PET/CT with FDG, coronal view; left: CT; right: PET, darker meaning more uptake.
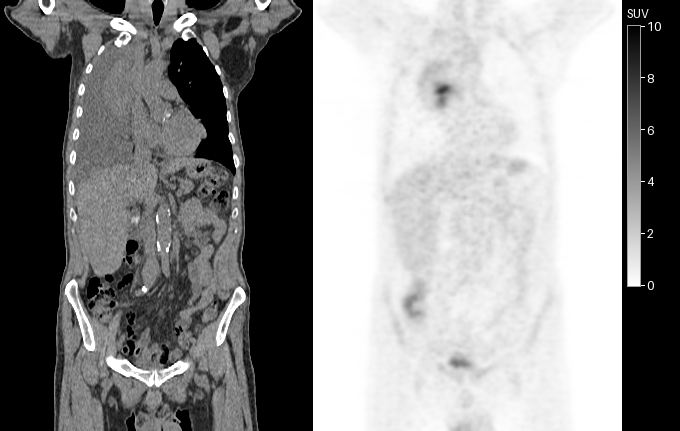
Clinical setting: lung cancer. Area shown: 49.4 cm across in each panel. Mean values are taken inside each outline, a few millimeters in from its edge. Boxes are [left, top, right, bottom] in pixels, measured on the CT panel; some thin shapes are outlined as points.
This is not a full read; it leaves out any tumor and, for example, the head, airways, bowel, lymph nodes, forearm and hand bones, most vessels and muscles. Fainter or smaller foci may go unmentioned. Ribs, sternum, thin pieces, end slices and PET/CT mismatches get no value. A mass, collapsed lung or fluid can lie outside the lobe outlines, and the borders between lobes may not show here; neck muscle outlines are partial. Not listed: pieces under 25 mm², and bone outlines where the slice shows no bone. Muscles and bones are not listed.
The plane lies in the middle of the trunk.
Bladder, [135, 360, 161, 368], SUV up to 5.3 here. Gallbladder [128, 223, 138, 239]: mean SUV 0.8. The liver is at [75, 163, 157, 274] and [162, 157, 193, 171], mean SUV 1.7. Lower lobe of the left lung [195, 133, 234, 171]: mean SUV 0.3. Upper lobe of the left lung, [168, 39, 227, 136], mean SUV 0.3. The pancreas is at [180, 178, 193, 192], mean SUV 1.8. Stomach with its contents, [186, 159, 212, 179], mean SUV 2.0. The left lobe of the thyroid is at [160, 0, 171, 25]. The right lobe of the thyroid is at [143, 0, 152, 25], mean SUV 1.6. Heart muscle outline 176,109 186,109 191,112 205,127 205,138 191,153 171,153 162,143 162,129 169,143 176,148 191,148 200,136 199,127 187,115 173,113: mean SUV 1.0. Right atrium [131, 107, 160, 145]: mean SUV 1.2. The left ventricle is at [161, 114, 199, 147], mean SUV 1.3. The aorta is at [156, 204, 170, 256] and [145, 60, 165, 87] and [154, 92, 164, 117], mean SUV 1.3. The left common iliac artery is at [161, 260, 169, 276]. The left femoral artery is at [202, 375, 207, 381]. The left external iliac artery is at [190, 337, 195, 342]. Right iliac artery: outline 156,264 158,267 153,284 144,293 135,295 135,290 143,287 147,284 147,281 150,280. Right external iliac artery: [119, 335, 123, 340]. Left external iliac or femoral vein at [189, 345, 195, 357]. Left femoral vein at [194, 373, 200, 379]. Right iliac vein at [144, 272, 150, 282]. Right external iliac or femoral vein: [117, 339, 121, 349]. IVC [133, 142, 150, 168] and [142, 214, 154, 241] and [145, 197, 149, 209]: mean SUV 1.4. The portal or splenic vein is at [176, 189, 180, 196]. Pulmonary artery [156, 79, 177, 98]: mean SUV 1.1.
There is a focus of increased uptake in the chest, right of the midline (SUV up to 7.9 here), at [118, 81, 144, 108]. A focus of increased uptake lies in the chest, right of the midline, at [123, 64, 128, 68]; SUV up to 2.8 here. There is a focus of increased uptake in the chest, right of the midline (SUV up to 2.8 here), at [112, 67, 122, 80].
There is also increased uptake at [93, 296, 103, 308] (SUV up to 4.7 here), outside the named organs.